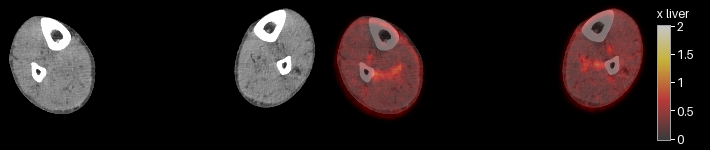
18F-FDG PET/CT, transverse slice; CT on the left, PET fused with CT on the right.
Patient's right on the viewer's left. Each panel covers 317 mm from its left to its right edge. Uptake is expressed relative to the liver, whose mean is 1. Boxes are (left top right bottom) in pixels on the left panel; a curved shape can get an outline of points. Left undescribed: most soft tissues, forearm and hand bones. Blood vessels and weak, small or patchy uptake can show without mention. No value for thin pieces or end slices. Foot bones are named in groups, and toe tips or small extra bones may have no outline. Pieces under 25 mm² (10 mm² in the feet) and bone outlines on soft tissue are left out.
Lower legs.
Left fibula: (277 56 290 74). Right fibula: (31 62 45 82). Left tibia, (254 10 285 42), mean uptake 0.1 times the liver's. The right tibia is at (40 17 70 51), mean uptake 0.1 times the liver's.